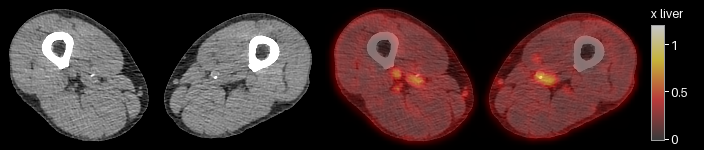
FDG PET/CT, transverse slice; left: CT; right: fused PET/CT.
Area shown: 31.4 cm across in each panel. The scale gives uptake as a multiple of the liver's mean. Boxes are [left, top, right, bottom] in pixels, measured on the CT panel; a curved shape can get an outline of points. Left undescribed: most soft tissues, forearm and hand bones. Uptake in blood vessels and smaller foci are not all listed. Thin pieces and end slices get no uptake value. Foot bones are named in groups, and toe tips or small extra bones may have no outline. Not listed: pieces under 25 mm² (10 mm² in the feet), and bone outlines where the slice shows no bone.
Thighs.
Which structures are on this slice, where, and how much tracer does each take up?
Outlined structures:
Left femur: [248, 35, 279, 71]; mean uptake 0.1 times the liver's
Right femur: [42, 31, 73, 68]; mean uptake 0.1 times the liver's